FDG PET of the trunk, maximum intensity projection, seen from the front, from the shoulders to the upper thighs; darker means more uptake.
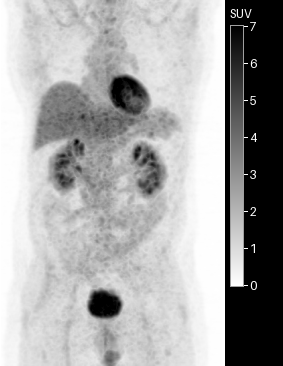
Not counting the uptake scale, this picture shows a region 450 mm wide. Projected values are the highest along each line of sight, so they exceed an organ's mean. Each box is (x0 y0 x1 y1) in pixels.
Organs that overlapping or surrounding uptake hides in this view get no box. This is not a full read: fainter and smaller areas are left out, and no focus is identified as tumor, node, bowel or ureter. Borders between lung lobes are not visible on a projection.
[{"structure": "heart", "location": "(80 67 151 119)", "uptake": "peak above the display maximum of SUV 7"}, {"structure": "liver", "location": "(32 82 139 158)", "uptake": "around SUV 3.5 as projected"}, {"structure": "spleen", "location": "(125 104 179 140)", "uptake": "around SUV 2.3 as projected"}, {"structure": "right kidney", "location": "(46 133 89 198)", "uptake": "peak above the display maximum of SUV 7"}, {"structure": "left kidney", "location": "(125 139 167 201)", "uptake": "SUV up to 6.7 here"}, {"structure": "bladder", "location": "(86 290 121 320)", "uptake": "peak above the display maximum of SUV 7"}]